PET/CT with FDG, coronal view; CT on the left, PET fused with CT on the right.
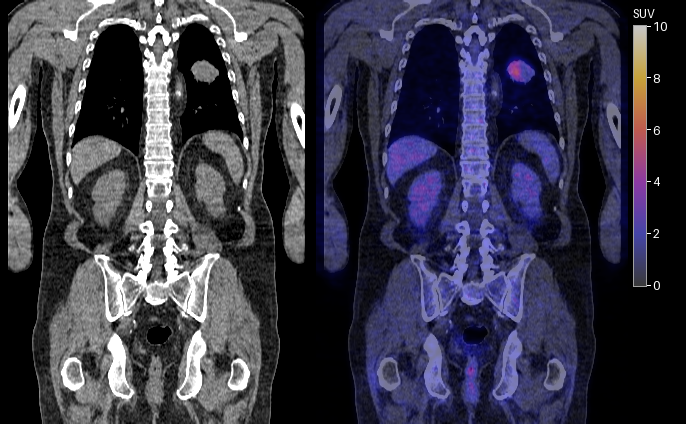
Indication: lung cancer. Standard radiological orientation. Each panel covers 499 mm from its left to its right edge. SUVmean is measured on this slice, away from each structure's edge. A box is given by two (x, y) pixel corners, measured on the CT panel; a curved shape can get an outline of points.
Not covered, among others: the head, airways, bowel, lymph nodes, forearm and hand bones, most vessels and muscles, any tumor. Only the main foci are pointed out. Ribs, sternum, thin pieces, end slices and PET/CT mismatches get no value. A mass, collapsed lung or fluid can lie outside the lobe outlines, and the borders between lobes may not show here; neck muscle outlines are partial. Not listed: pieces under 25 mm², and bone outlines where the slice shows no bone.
The plane lies in the back part of the trunk.
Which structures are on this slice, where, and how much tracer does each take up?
Outlined structures:
- Left kidney: (195, 163)-(224, 213); mean SUV 2.2, similar to the liver
- Right kidney: (92, 169)-(123, 222); mean SUV 2.5, similar to the liver
- Liver: (70, 137)-(120, 183); mean SUV 2.3
- Lower lobe of the left lung: (177, 51)-(241, 140); mean SUV 0.7, well below the liver
- Lower lobe of the right lung: (73, 60)-(142, 153); mean SUV 0.7, well below the liver
- Upper lobe of the left lung: (178, 24)-(225, 70); mean SUV 0.5, well below the liver
- Upper lobe of the right lung: (90, 24)-(140, 70); mean SUV 0.6, well below the liver
- Spleen: (202, 131)-(243, 183); mean SUV 1.6, below the liver
- Aorta: (176, 79)-(182, 97)
- Left paraspinal muscles: (162, 0)-(181, 29); mean SUV 0.9
- Right paraspinal muscles: (134, 0)-(156, 29); mean SUV 1.0
- Left gluteus maximus: (224, 401)-(243, 423) and (246, 326)-(258, 365); mean SUV 0.7
- Right gluteus maximus: (51, 313)-(67, 348) and (70, 407)-(87, 423); mean SUV 0.9
- Left gluteus medius: (209, 259)-(253, 357); mean SUV 0.7
- Right gluteus medius: (63, 259)-(102, 357); mean SUV 0.9
- Left psoas muscle: (175, 188)-(184, 203)
- Right psoas muscle: (130, 182)-(143, 222); mean SUV 1.0
- Left iliac bone: (186, 253)-(217, 322); mean SUV 1.6
- Left pelvic bone: (176, 332)-(204, 399); mean SUV 1.3
- Right iliac bone: (94, 255)-(123, 320); mean SUV 1.4
- Right pelvic bone: (108, 334)-(132, 399); mean SUV 1.3
- Sacrum: (119, 270)-(190, 310); mean SUV 1.5
- Left femur: (228, 358)-(248, 389); mean SUV 0.5
- Right femur: (61, 358)-(83, 389); mean SUV 0.5
- Left humerus: (291, 103)-(304, 142); mean SUV 0.5
- Right humerus: (9, 84)-(24, 128); mean SUV 0.6
- Left scapula: outline (205, 0) (217, 0) (217, 5) (228, 11) (234, 21) (235, 29) (238, 32) (244, 32) (246, 36) (244, 40) (236, 42) (233, 23) (230, 17) (223, 10) (214, 7)
- Right scapula: outline (85, 0) (114, 1) (112, 3) (102, 3) (84, 16) (76, 26) (75, 40) (71, 40) (65, 37) (64, 30) (74, 30) (80, 15) (91, 8) (91, 4) (88, 5); mean SUV 0.8
- Vertebrae (parts of 17 levels): (155, 0)-(163, 5) and (156, 15)-(160, 22) and (172, 19)-(178, 27) and (137, 21)-(145, 29) and (148, 26)-(167, 37) and (147, 36)-(154, 44) and (163, 36)-(169, 44) and (148, 53)-(155, 67) and (160, 53)-(167, 67) and (146, 68)-(167, 82) and (145, 83)-(167, 97) and (146, 98)-(168, 112) and (147, 113)-(170, 127) and (145, 128)-(170, 142) and (144, 143)-(171, 158) and (143, 161)-(172, 177) and (146, 178)-(170, 194) and (146, 201)-(151, 211) and (167, 201)-(172, 211) and (163, 220)-(178, 235) and (139, 221)-(153, 237) and (136, 236)-(153, 262) and (163, 238)-(187, 258) and (129, 246)-(134, 249) and (135, 255)-(151, 273) and (164, 255)-(181, 271); mean SUV 1.8
- Right ribs: (99, 19)-(137, 29) and (90, 32)-(97, 40) and (140, 38)-(145, 44) and (86, 45)-(93, 53) and (144, 47)-(148, 57) and (83, 58)-(90, 70) and (143, 60)-(147, 70) and (79, 79)-(84, 91) and (75, 101)-(79, 113) and (69, 124)-(74, 136) and (66, 152)-(70, 164) and (68, 188)-(71, 196)
- Left ribs: (180, 15)-(206, 23) and (210, 26)-(218, 33) and (172, 32)-(178, 40) and (216, 38)-(224, 46) and (168, 49)-(172, 57) and (222, 53)-(229, 63) and (228, 71)-(234, 82) and (232, 90)-(237, 102) and (238, 113)-(243, 123) and (243, 137)-(246, 147) and (243, 178)-(246, 187)
There is a focus of increased uptake in the chest, left of the midline, next to the lower lobe of the left lung (SUV up to 5.2 here), at (193, 62)-(203, 78).